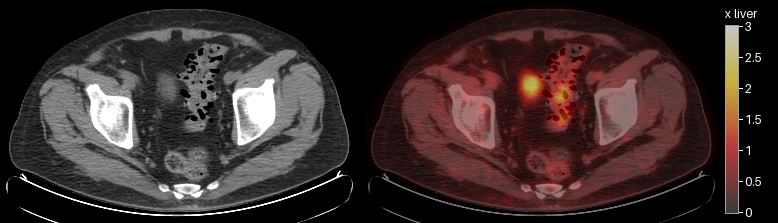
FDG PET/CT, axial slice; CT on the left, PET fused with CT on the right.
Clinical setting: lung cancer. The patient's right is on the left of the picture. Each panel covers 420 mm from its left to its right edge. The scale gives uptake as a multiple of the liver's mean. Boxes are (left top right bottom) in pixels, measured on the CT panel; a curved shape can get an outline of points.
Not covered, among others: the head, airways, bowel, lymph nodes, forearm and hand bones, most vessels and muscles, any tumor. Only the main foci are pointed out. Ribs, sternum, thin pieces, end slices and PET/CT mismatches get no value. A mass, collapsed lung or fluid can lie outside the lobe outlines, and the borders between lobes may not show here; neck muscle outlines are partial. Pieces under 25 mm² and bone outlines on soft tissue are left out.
Pelvic level.
[{"structure": "urinary bladder", "location": "(161 78 173 96)"}, {"structure": "left external iliac or femoral artery", "location": "(235 71 240 78)"}, {"structure": "right external iliac or femoral artery", "location": "(120 71 135 79)"}, {"structure": "left external iliac or femoral vein", "location": "(223 72 235 84)"}, {"structure": "right external iliac or femoral vein", "location": "(124 78 134 89)"}, {"structure": "left gluteus maximus", "location": "outline 310,135 314,136 312,146 285,170 237,190 222,191 223,181 236,167 267,150", "uptake": "mean uptake 0.4 times the liver's"}, {"structure": "right gluteus maximus", "location": "outline 56,142 83,148 119,163 147,178 159,193 150,195 93,177 59,154 55,148", "uptake": "mean uptake 0.4 times the liver's"}, {"structure": "left gluteus medius", "location": "(286 78 319 138)", "uptake": "mean uptake 0.3 times the liver's"}, {"structure": "right gluteus medius", "location": "(41 94 79 145)", "uptake": "mean uptake 0.4 times the liver's"}, {"structure": "left gluteus minimus", "location": "(270 76 295 133)", "uptake": "mean uptake 0.4 times the liver's"}, {"structure": "right gluteus minimus", "location": "outline 69,87 75,91 82,109 103,140 87,135 70,116 66,97", "uptake": "mean uptake 0.5 times the liver's"}, {"structure": "left iliopsoas", "location": "(237 55 286 86)", "uptake": "mean uptake 0.5 times the liver's"}, {"structure": "right iliopsoas", "location": "(77 70 126 97)", "uptake": "mean uptake 0.7 times the liver's"}, {"structure": "left ilium and acetabulum", "location": "(233 79 274 144)", "uptake": "mean uptake 0.3 times the liver's"}, {"structure": "right ilium and acetabulum", "location": "(86 85 131 148)", "uptake": "mean uptake 0.5 times the liver's"}, {"structure": "sacrum", "location": "(173 184 202 198) and (207 182 217 189) and (159 185 169 191)"}]